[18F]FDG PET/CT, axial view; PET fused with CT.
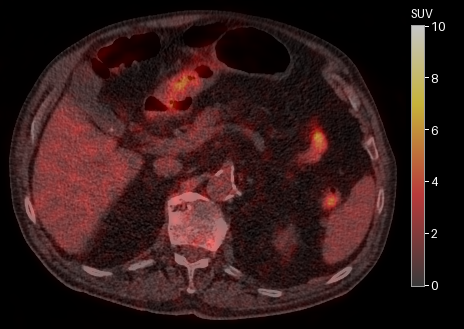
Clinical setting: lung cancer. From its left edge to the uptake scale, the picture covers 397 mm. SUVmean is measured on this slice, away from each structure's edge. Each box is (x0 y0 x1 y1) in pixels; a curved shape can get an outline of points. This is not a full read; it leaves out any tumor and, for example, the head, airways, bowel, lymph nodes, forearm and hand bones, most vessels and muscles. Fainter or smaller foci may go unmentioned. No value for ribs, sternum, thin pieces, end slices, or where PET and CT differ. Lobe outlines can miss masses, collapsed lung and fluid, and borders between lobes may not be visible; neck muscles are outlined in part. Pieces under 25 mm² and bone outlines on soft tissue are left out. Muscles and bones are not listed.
Abdomen.
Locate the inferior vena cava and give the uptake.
At (154 156 182 177); SUVmean 1.8.
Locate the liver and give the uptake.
At (32 95 141 252) and (156 82 179 103); SUVmean 2.1.
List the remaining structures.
Gallbladder: (71 65 121 130); SUVmean 0.8
Pancreas: (186 105 228 132); SUVmean 1.6
Spleen: (322 178 375 263); SUVmean 1.8
Stomach: (163 27 293 112); SUVmean 0.7; within 1 cm of its outline or inside it: peak SUV 5.3 in this picture
Left kidney: (273 225 296 254)
Aorta: (206 173 235 200); SUVmean 1.7
Portal and splenic vein: outline 234,124 259,133 264,142 262,149 247,135 227,127 216,130 208,140 192,149 181,152 157,152 154,149 159,139; SUVmean 1.5
There is also increased uptake at (313 130 323 149) and (327 197 334 205) (highest among them: peak SUV 5.9 in this picture), outside the named organs.